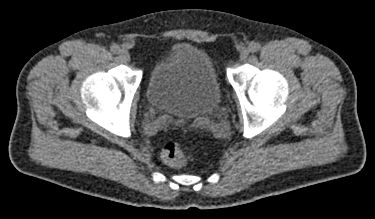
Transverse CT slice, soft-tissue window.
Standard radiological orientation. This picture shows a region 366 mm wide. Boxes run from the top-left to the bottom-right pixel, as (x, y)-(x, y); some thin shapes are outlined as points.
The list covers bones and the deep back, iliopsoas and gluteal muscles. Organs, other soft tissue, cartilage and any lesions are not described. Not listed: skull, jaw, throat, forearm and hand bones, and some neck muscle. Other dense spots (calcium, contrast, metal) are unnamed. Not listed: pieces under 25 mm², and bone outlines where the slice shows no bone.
The slice passes through the pelvis.
| Structure | Location |
|---|---|
| left ilium and acetabulum | (227, 65)-(284, 138) |
| right ilium and acetabulum | (87, 65)-(141, 136) |
| sacrum | (170, 176)-(201, 190) and (153, 172)-(164, 181) and (208, 174)-(218, 182) |
| left femur | (248, 69)-(288, 111) |
| right femur | (80, 71)-(121, 113) |
| left gluteus maximus | (217, 131)-(343, 191) |
| right gluteus maximus | (33, 137)-(159, 191) |
| left gluteus medius | (297, 86)-(337, 136) |
| right gluteus medius | (27, 80)-(68, 134) |
| left gluteus minimus | outline (307, 72) (313, 75) (311, 99) (294, 122) (284, 124) (287, 115) (294, 110) (300, 99) |
| right gluteus minimus | outline (60, 95) (63, 95) (71, 107) (91, 123) (91, 127) (75, 124) (60, 110) (58, 107) |
| left iliopsoas | (257, 41)-(296, 65) |
| right iliopsoas | (73, 43)-(114, 65) |